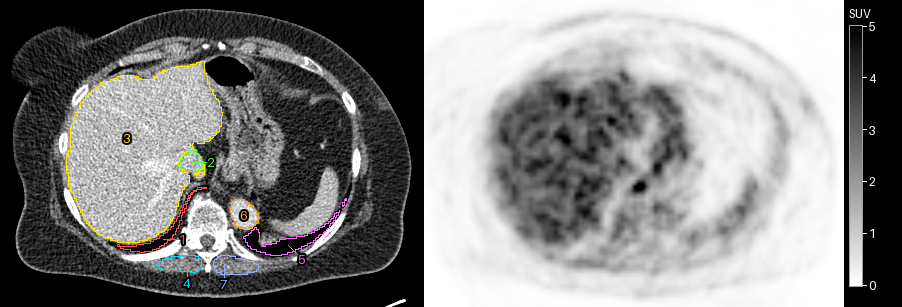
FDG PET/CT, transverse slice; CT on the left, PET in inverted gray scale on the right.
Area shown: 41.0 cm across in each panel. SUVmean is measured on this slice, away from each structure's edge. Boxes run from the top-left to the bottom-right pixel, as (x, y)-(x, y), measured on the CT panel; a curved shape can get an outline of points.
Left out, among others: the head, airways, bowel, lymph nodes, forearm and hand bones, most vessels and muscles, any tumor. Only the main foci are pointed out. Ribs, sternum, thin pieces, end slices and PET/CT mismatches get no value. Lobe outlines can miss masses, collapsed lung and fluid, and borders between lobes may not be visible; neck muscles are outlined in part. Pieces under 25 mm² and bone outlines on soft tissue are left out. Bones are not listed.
Lower chest and upper abdomen.
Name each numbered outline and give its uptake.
1: right lower lobe
2: inferior vena cava, SUVmean 3.0
3: liver, SUVmean 3.3
4: right deep back muscles, SUVmean 1.8
5: left lower lobe
6: aorta, SUVmean 2.2
7: left deep back muscles, SUVmean 1.2
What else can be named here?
Spleen: outline (327, 169) (335, 173) (338, 184) (335, 206) (329, 217) (303, 234) (291, 235) (277, 228) (277, 221) (290, 221) (313, 203) (322, 173); SUVmean 2.3
Stomach: (205, 55)-(282, 186); SUVmean 2.1; within 1 cm of its outline or inside it: peak SUV 4.8 in this picture
A focus of increased uptake lies in the lower chest or upper abdomen, near the midline, at (210, 183)-(220, 191); peak above SUV 5, the top of the scale.